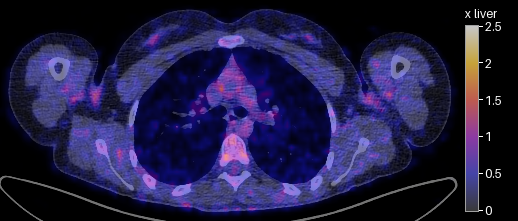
FDG PET/CT, axial view; PET fused with CT.
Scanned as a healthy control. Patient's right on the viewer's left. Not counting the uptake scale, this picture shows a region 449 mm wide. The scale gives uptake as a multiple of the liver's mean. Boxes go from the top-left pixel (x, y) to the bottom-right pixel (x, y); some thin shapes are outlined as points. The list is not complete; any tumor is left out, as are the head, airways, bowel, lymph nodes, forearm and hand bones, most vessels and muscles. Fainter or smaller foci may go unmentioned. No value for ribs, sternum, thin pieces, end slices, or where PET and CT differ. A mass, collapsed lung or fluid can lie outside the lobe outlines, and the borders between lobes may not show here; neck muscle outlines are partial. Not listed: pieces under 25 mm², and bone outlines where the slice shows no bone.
The slice passes through the chest.
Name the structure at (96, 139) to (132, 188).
Right scapula.
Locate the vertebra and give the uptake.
At (220, 134) to (248, 166) and (218, 173) to (249, 189); mean uptake 1.0 times the liver's.
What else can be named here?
Right deep back muscles: (200, 181) to (232, 198); mean uptake 0.3 times the liver's
Aorta: (219, 69) to (243, 94) and (234, 116) to (253, 137); mean uptake 0.8 times the liver's
Left ribs: (327, 105) to (336, 130) and (327, 153) to (332, 167) and (310, 176) to (320, 189) and (283, 183) to (299, 195)
Left humerus: (390, 55) to (409, 78); mean uptake 0.2 times the liver's
Right ribs: (129, 102) to (137, 126) and (130, 151) to (137, 166) and (144, 174) to (154, 189) and (173, 184) to (191, 195)
Left lower lobe: (248, 132) to (327, 183); mean uptake 0.3 times the liver's
Left upper lobe: (233, 47) to (330, 145); mean uptake 0.3 times the liver's
Right lower lobe: outline (222, 119) (226, 124) (223, 138) (215, 160) (201, 177) (176, 184) (159, 180) (147, 171) (203, 141); mean uptake 0.3 times the liver's
Pulmonary artery: (240, 85) to (257, 110)
Right humerus: (48, 57) to (69, 80); mean uptake 0.3 times the liver's
Right upper lobe: (135, 49) to (230, 169); mean uptake 0.3 times the liver's
Sternum: (219, 35) to (242, 47)
Left deep back muscles: (240, 179) to (271, 198); mean uptake 0.4 times the liver's
Left scapula: (332, 138) to (368, 184)